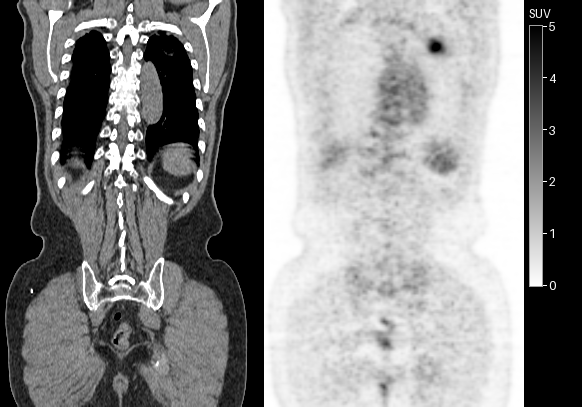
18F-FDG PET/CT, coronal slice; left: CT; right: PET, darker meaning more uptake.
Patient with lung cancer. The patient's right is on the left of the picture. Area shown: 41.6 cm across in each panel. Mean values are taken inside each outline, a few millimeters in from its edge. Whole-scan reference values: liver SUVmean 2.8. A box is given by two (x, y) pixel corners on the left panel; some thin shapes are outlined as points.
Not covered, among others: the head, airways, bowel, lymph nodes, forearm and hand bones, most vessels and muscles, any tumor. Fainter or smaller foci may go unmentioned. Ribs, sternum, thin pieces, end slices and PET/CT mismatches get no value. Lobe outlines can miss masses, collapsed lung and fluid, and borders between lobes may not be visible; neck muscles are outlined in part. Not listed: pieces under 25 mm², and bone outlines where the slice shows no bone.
The plane lies in the back part of the trunk.
Left lower lobe (143, 45)-(198, 155): SUVmean about 0.8, well below the liver. The right lower lobe is at (61, 56)-(109, 166), SUVmean about 0.8, well below the liver. The left upper lobe is at (147, 30)-(174, 50) and (174, 49)-(189, 63). Right upper lobe (71, 32)-(108, 65): SUVmean about 0.7, well below the liver. Spleen, (162, 143)-(191, 175), SUVmean about 2.4, similar to the liver. The aorta is at (140, 62)-(161, 125), SUVmean about 2.2, below the liver. Left deep back muscles, (124, 180)-(165, 275) and (133, 0)-(149, 23), SUVmean about 0.9. Right deep back muscles, (67, 178)-(118, 278) and (108, 0)-(125, 25), SUVmean about 0.9. The left gluteus maximus is at (146, 281)-(225, 406), SUVmean about 0.8. The right gluteus maximus is at (26, 272)-(102, 406), SUVmean about 0.7. Left gluteus medius (164, 261)-(184, 305): SUVmean about 0.9. Left ilium (146, 257)-(163, 308): SUVmean about 1.5. The left ischium is at (155, 362)-(158, 367). The right ilium is at (82, 261)-(97, 308), SUVmean about 1.4. The sacrum is at (95, 276)-(150, 308), SUVmean about 1.4. The left scapula is at outline (209, 0) (221, 1) (213, 6) (204, 26) (208, 51) (208, 83) (207, 91) (204, 91) (207, 51) (203, 34) (199, 26) (192, 22) (192, 19) (203, 14) (208, 8), SUVmean about 1.0. Right scapula, outline (49, 9) (60, 9) (61, 11) (61, 16) (56, 22) (53, 23) (48, 43) (48, 57) (50, 68) (51, 72) (55, 75) (56, 80) (52, 78) (48, 68) (47, 47) (50, 29) (48, 14), SUVmean about 1.1. The vertebrae (parts of 17 levels) are at (128, 4)-(131, 10) and (126, 15)-(132, 23) and (108, 19)-(116, 29) and (117, 21)-(149, 37) and (117, 36)-(123, 44) and (131, 36)-(137, 44) and (117, 53)-(122, 65) and (131, 53)-(137, 67) and (115, 68)-(136, 82) and (115, 83)-(136, 97) and (113, 99)-(136, 113) and (114, 114)-(119, 123) and (127, 116)-(134, 127) and (110, 129)-(116, 140) and (129, 131)-(133, 140) and (105, 143)-(119, 168) and (122, 144)-(134, 170) and (104, 165)-(111, 175) and (129, 165)-(137, 177) and (115, 174)-(126, 187) and (132, 184)-(135, 190) and (117, 193)-(122, 205) and (118, 212)-(122, 228) and (118, 231)-(124, 245) and (120, 248)-(124, 260) and (121, 261)-(124, 271), SUVmean about 2.1. Right ribs at outline (102, 19) (105, 19) (106, 25) (90, 25) (89, 27) (82, 27) (81, 29) (74, 31) (79, 24) (90, 23) (91, 21) (101, 21) and (104, 34)-(111, 40) and (65, 39)-(73, 48) and (110, 49)-(116, 57) and (62, 54)-(69, 63) and (112, 64)-(116, 74) and (60, 71)-(67, 80) and (110, 77)-(115, 91) and (57, 88)-(64, 98) and (109, 94)-(113, 102) and (56, 107)-(61, 117) and (107, 109)-(112, 119) and (101, 128)-(109, 136) and (52, 129)-(59, 140) and (95, 148)-(103, 158) and (51, 152)-(57, 164) and (58, 178)-(64, 187) and (82, 182)-(92, 192). Left ribs: (149, 23)-(180, 35) and (140, 36)-(147, 42) and (184, 43)-(191, 52) and (137, 49)-(141, 59) and (190, 60)-(196, 68) and (137, 66)-(139, 72) and (193, 81)-(199, 89) and (137, 81)-(138, 89) and (197, 99)-(201, 110) and (136, 113)-(139, 123) and (198, 118)-(203, 130) and (135, 129)-(141, 140) and (198, 143)-(203, 151) and (137, 150)-(144, 158) and (197, 169)-(201, 181) and outline (145, 176) (151, 180) (153, 185) (159, 191) (171, 199) (172, 202) (169, 203) (161, 200) (157, 196) (156, 191) (153, 188) (148, 187) (145, 183) (145, 180) (143, 179) and (183, 193)-(188, 202).
Focal uptake in the left lung field, in or next to the left upper lobe, at (165, 41)-(177, 52): peak over SUV 5, where the scale ends.